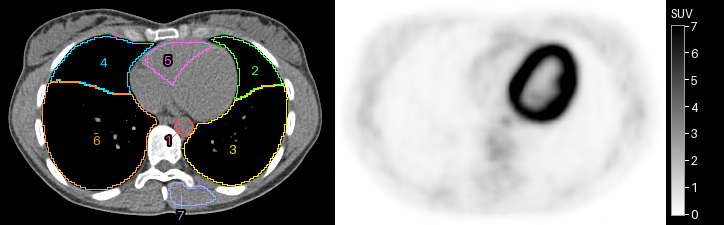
PET/CT with FDG, transverse slice; left: CT; right: PET, darker meaning more uptake.
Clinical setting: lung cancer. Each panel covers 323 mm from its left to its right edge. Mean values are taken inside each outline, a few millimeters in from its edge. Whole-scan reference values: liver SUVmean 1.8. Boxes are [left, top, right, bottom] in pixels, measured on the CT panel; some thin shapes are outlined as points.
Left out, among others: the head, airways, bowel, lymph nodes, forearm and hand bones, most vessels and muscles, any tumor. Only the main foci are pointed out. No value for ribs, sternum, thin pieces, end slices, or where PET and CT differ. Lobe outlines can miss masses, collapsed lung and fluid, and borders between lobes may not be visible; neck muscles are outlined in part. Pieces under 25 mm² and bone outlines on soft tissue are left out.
Thoracic level.
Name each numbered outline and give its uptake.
1: aorta, SUVmean 1.3, below the liver
2: left upper lobe, SUVmean 0.8, below the liver
3: left lower lobe, SUVmean 0.4, well below the liver
4: right middle lobe, SUVmean 0.3, well below the liver
5: right ventricle, SUVmean 1.4, below the liver
6: right lower lobe, SUVmean 0.4, well below the liver
7: left deep back muscles, SUVmean 0.7
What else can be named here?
Myocardium: outline 211,46 223,46 232,54 238,69 238,82 235,95 221,112 209,118 197,118 190,109 206,111 227,95 231,84 231,66 227,57 221,53 208,55 184,80 178,96 174,93 174,82 194,57; peak above SUV 7, the top of the scale
Left atrium: [179, 99, 189, 108]
Right atrium: [128, 65, 172, 110]; SUVmean 1.0, below the liver
Left ventricle: [179, 54, 230, 110]; SUVmean 3.3, above the liver
Right deep back muscles: [122, 182, 161, 207]; SUVmean 0.9
Sternum: [155, 29, 178, 38]
Vertebrae (parts of two levels): [136, 126, 193, 187] and [162, 186, 166, 198]; SUVmean 2.0
Right ribs: [51, 46, 72, 68] and [37, 86, 44, 105] and [36, 120, 44, 145] and [48, 160, 67, 185] and [94, 190, 120, 199]
Left ribs: [258, 45, 277, 65] and [285, 80, 293, 99] and [287, 113, 293, 135] and [264, 148, 281, 176] and [216, 186, 243, 193]